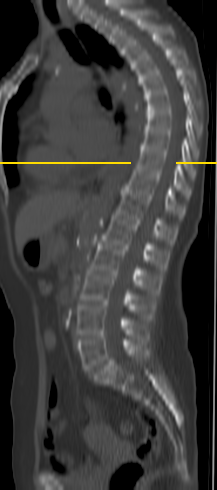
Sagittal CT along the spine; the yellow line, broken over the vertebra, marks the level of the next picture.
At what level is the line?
The line crosses the T10 vertebral body.
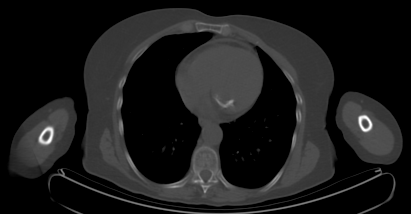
Axial CT, bone window.
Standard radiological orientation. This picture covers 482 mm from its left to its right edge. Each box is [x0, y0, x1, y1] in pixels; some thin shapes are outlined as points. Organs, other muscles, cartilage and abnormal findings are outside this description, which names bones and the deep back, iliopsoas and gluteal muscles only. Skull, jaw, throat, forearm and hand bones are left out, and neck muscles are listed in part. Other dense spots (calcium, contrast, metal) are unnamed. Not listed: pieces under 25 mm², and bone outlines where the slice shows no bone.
Part of T9: [201, 184, 210, 191]. The T10 vertebra is at [191, 147, 217, 182]. Left 5th rib: [284, 71, 293, 83]. Left 6th rib: [296, 94, 301, 104]. The left 7th rib is at [296, 110, 300, 123]. Left 8th rib: [291, 133, 295, 149]. The left 9th rib is at [261, 169, 282, 191]. Left 10th rib: [217, 171, 233, 188]. Right 5th rib: [132, 49, 145, 61]. Right 6th rib: [119, 77, 124, 88]. The right 7th rib is at [117, 97, 121, 109]. Right 8th rib at [119, 120, 122, 134]. Right 9th rib at [125, 152, 142, 179]. Right 10th rib at [165, 171, 192, 187]. The sternum is at [195, 22, 225, 32]. Left humerus: [358, 114, 372, 132]. Right humerus: [38, 126, 53, 145]. Left deep back muscles: [209, 186, 240, 199]. Right deep back muscles: [174, 186, 200, 196].